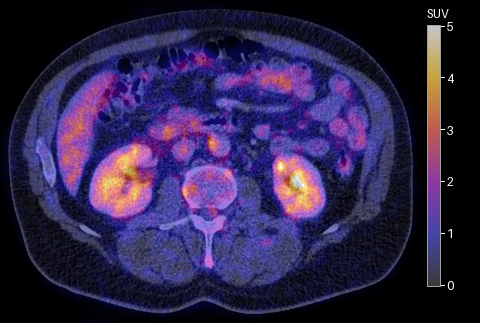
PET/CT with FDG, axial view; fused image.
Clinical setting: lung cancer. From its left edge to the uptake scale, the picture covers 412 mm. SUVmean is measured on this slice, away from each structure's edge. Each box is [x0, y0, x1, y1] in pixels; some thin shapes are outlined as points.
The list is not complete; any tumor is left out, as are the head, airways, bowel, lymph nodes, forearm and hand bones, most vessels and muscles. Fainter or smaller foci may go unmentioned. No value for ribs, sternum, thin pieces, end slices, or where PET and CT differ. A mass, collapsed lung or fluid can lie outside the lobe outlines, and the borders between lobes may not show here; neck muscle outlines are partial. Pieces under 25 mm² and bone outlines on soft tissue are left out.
Abdominal level.
| Structure | Location | Uptake |
|---|---|---|
| left kidney | [273, 155, 325, 217] | mean SUV 2.9 |
| right kidney | [89, 144, 151, 217] | mean SUV 2.9 |
| liver | [56, 72, 111, 194] | mean SUV 2.2 |
| pancreas | [169, 107, 195, 121] | mean SUV 1.5 |
| aorta | [209, 135, 229, 155] | mean SUV 1.9 |
| IVC | [173, 138, 194, 158] | mean SUV 2.0 |
| left paraspinal muscles | [215, 230, 295, 281] | mean SUV 0.7 |
| right paraspinal muscles | [122, 232, 201, 281] | mean SUV 0.6 |
| left psoas muscle | [239, 178, 258, 215] | mean SUV 0.7 |
| right psoas muscle | [156, 178, 180, 217] | mean SUV 0.9 |
| vertebra | [182, 167, 237, 208] and outline 192,215 204,221 221,218 220,228 212,233 211,266 206,266 206,235 196,228 195,221 190,217 and [161, 218, 186, 229] | mean SUV 1.7 |
| right rib | [79, 224, 97, 235] | - |
| left rib | [324, 224, 337, 232] | - |
On PET there is increased uptake at [278, 163, 282, 169], [291, 171, 306, 191] and [299, 195, 305, 200], in or next to the left kidney (highest among them: peak above the display maximum of SUV 5). Increased uptake in or close to the right kidney lies at [104, 179, 113, 186] and [125, 166, 132, 173]; brightest of these: SUV up to 4.4 here.